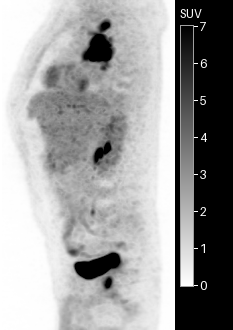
FDG PET maximum intensity projection (MIP), lateral view, front of the body on the left, shoulders to thighs, in inverted gray scale.
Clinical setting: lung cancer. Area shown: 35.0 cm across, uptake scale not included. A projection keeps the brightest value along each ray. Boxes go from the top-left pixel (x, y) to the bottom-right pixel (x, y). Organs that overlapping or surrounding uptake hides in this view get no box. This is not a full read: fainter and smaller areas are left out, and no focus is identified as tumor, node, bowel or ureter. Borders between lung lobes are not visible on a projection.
Heart (38, 52) to (105, 94): peak SUV 5.4 in this picture. Liver, (22, 83) to (122, 183), projected value about SUV 3.1. The urinary bladder is at (71, 251) to (123, 281), peak above SUV 7, the top of the scale. The kidney region is at (84, 109) to (129, 186), peak above SUV 7, the top of the scale.
An area of increased uptake lies at the level of the chest, covering (80, 18) to (115, 66); peak above SUV 7, the top of the scale. There is a focus of increased uptake at the level of the chest (peak SUV 6.5 in this picture), at (99, 61) to (110, 72).
Further areas of uptake project over the abdomen or pelvis at (101, 275) to (112, 291) and (67, 248) to (77, 255); highest among them: peak above SUV 7, the top of the scale.